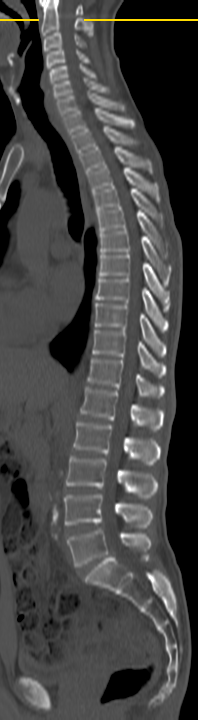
The yellow line on this side view shows where the following axial slice lies.
Level: C2.
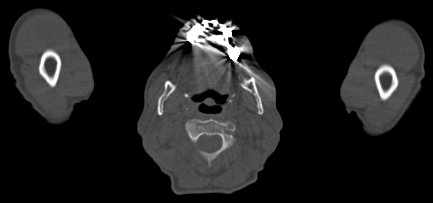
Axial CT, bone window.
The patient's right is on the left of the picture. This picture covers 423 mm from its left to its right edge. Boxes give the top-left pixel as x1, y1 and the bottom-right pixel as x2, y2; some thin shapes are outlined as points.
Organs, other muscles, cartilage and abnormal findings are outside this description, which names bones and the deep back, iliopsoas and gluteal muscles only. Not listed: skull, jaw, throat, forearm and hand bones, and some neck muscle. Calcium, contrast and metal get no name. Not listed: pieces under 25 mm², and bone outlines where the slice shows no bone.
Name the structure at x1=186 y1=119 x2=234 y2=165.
C2 vertebra.
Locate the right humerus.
At x1=38 y1=47 x2=60 y2=86.
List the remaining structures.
Left humerus: x1=374 y1=62 x2=398 y2=100